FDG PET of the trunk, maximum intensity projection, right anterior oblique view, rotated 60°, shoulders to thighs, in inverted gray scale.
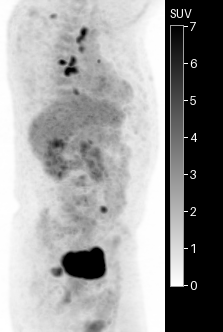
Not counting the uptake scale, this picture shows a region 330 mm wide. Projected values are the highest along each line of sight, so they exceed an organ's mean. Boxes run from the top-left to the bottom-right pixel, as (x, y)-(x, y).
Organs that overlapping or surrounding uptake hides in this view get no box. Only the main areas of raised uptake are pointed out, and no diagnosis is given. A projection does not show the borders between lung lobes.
Organs that stand out:
- Liver: (28, 90)-(130, 168); projected value about SUV 3.0
- Right kidney: (37, 134)-(76, 189); peak SUV 6.3 in this picture
- Left kidney: (73, 136)-(110, 188); peak SUV 5.1 in this picture
Focal uptake in the chest, right of the midline, at (62, 65)-(79, 77): peak above SUV 7, the top of the scale. Focal uptake over a left rib, at (57, 58)-(67, 65): peak above SUV 7, the top of the scale. A focus of increased uptake lies in the chest, near the midline, at (75, 26)-(89, 45); peak above SUV 7, the top of the scale. Focal uptake in the chest, near the midline, at (67, 55)-(77, 66): peak SUV 6.8 in this picture. A focus of increased uptake lies over the left hip bone, at (100, 206)-(107, 213); peak SUV 6.0 in this picture. Focal uptake in the chest, near the midline, at (77, 45)-(84, 53): peak SUV 5.1 in this picture.
There is also increased uptake at (60, 245)-(107, 279) and (51, 266)-(63, 276) on this projection (brightest of these: peak above SUV 7, the top of the scale).